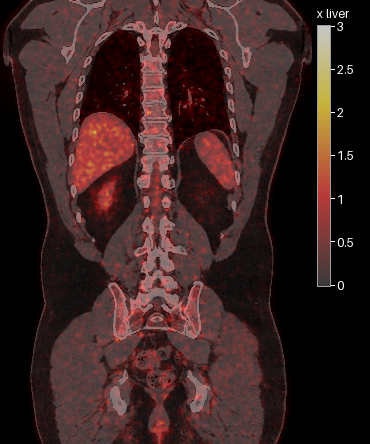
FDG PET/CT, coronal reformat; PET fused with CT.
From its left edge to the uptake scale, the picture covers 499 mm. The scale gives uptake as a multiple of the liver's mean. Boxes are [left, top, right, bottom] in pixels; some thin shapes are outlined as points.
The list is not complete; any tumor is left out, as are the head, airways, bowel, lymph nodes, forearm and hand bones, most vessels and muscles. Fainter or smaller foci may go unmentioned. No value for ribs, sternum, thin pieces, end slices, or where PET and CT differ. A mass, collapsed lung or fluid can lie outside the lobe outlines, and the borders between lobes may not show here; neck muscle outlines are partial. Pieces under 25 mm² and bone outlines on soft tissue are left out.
The plane lies in the back part of the trunk.
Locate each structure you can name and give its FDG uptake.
The right kidney is at [98, 181, 113, 207]. Liver [73, 111, 132, 190]: here 1.0 times the whole liver's mean. The left lower lobe is at [168, 49, 229, 145], mean uptake 0.3 times the liver's. Right lower lobe, [79, 48, 139, 137], mean uptake 0.2 times the liver's. Left upper lobe, [170, 26, 223, 85], mean uptake 0.2 times the liver's. Right upper lobe [94, 30, 137, 59]: mean uptake 0.2 times the liver's. Spleen, [194, 131, 234, 188], mean uptake 0.7 times the liver's. The left deep back muscles are at [174, 258, 198, 283] and [159, 0, 177, 27], mean uptake 0.3 times the liver's. The right deep back muscles are at [132, 1, 152, 28] and [129, 279, 132, 283], mean uptake 0.3 times the liver's. The left gluteus maximus is at [202, 314, 259, 443], mean uptake 0.2 times the liver's. Right gluteus maximus [52, 313, 109, 443]: mean uptake 0.2 times the liver's. Left gluteus medius [200, 286, 221, 339]: mean uptake 0.3 times the liver's. Right gluteus medius [93, 288, 112, 337]: mean uptake 0.2 times the liver's. Right psoas: [132, 208, 139, 224]. The left ilium is at [184, 280, 202, 337], mean uptake 0.6 times the liver's. Left ischium, [187, 370, 209, 412], mean uptake 0.3 times the liver's. Right ilium [107, 281, 127, 338]: mean uptake 0.6 times the liver's. Right ischium [109, 371, 126, 413]: mean uptake 0.2 times the liver's. Sacrum [143, 300, 186, 333] and [126, 298, 151, 333]: mean uptake 0.5 times the liver's. The left scapula is at outline 208,0 222,6 228,6 236,0 240,0 230,10 237,23 237,39 241,45 248,46 251,53 246,67 244,67 243,54 236,40 236,25 232,15 228,10 210,5, mean uptake 0.4 times the liver's. Right scapula outline 71,0 80,0 87,4 99,0 104,0 104,2 91,7 80,20 76,28 73,52 66,62 62,53 63,45 72,44 77,23 85,12 83,5: mean uptake 0.3 times the liver's. Vertebrae (parts of 17 levels) [154, 0, 157, 3] and [154, 11, 158, 22] and [135, 20, 174, 35] and [144, 35, 151, 54] and [158, 35, 165, 55] and [141, 55, 163, 70] and [141, 73, 164, 87] and [141, 88, 165, 103] and [142, 104, 167, 118] and [141, 120, 168, 134] and [142, 136, 167, 153] and [140, 154, 168, 170] and [141, 174, 148, 187] and [161, 174, 168, 187] and [143, 195, 148, 205] and [161, 195, 169, 205] and [160, 215, 174, 247] and [142, 218, 153, 233] and [149, 236, 151, 243] and outline 166,236 171,244 181,245 186,252 180,253 177,250 168,249 167,269 161,265 160,256 156,254 153,258 151,269 147,269 147,251 135,254 133,250 139,248 148,238 149,250 158,246 164,251 166,249 and [169, 260, 173, 269] and outline 143,261 145,261 147,274 153,274 154,270 160,270 161,274 169,275 173,280 171,287 166,288 160,277 154,277 151,280 150,289 146,290 144,288 146,274 143,270 140,270 and [138, 280, 142, 288] and [173, 281, 177, 288] and [140, 288, 174, 302]: mean uptake 0.6 times the liver's. The right ribs are at [122, 23, 135, 30] and [94, 33, 111, 45] and [137, 38, 143, 45] and [140, 54, 142, 62] and [83, 56, 91, 67] and [79, 76, 83, 85] and [76, 91, 81, 103] and [73, 109, 79, 122] and [72, 128, 76, 140] and [139, 135, 141, 140] and [68, 154, 73, 165] and [137, 178, 140, 187] and [70, 185, 75, 197] and [76, 213, 79, 223]. Left ribs: [174, 23, 185, 29] and [204, 29, 217, 39] and [164, 39, 170, 48] and [219, 50, 226, 60] and [163, 54, 166, 63] and [224, 68, 229, 77] and [226, 83, 231, 93] and [228, 99, 234, 112] and [230, 119, 234, 130] and [169, 136, 170, 142] and [233, 144, 238, 155] and [169, 156, 173, 163] and [235, 171, 239, 184] and [168, 179, 174, 187] and [232, 201, 235, 210].